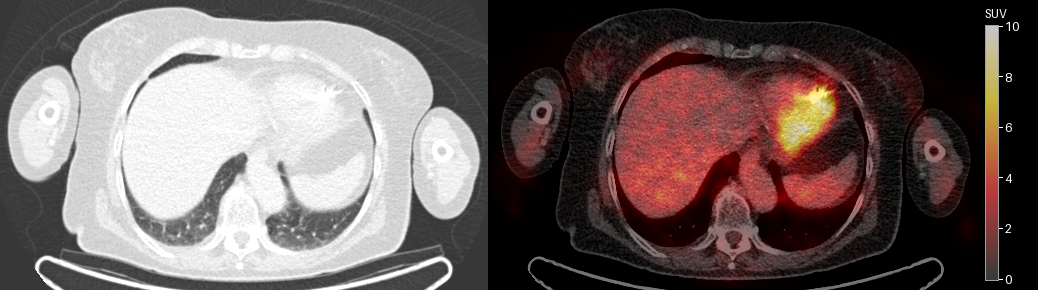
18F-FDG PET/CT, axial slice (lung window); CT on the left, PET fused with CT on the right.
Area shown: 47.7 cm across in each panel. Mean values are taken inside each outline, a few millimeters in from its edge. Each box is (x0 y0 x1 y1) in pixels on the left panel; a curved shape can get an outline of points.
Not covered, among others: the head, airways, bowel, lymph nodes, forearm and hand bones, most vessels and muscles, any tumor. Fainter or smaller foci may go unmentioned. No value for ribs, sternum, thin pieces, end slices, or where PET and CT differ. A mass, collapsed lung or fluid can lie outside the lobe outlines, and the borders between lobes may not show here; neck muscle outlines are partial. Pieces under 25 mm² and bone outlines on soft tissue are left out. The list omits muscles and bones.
Level of the lung bases and upper abdomen.
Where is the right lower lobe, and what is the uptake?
Outline 238,153 246,155 244,172 224,192 218,204 215,228 203,240 187,246 165,245 137,225 125,194 124,181 133,199 148,214 157,218 178,217 204,197 219,167; SUVmean about 0.8.
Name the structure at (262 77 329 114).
Right ventricle, SUVmean about 4.1.
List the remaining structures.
Aorta: (248 164 284 213); SUVmean about 2.6
Left lower lobe: outline 279,161 286,166 293,194 313,209 346,206 364,191 370,178 358,213 334,240 317,248 298,251 279,246 270,239 265,221 270,215 280,212 287,200 287,189 278,169 and (371 133 375 143); SUVmean about 0.6
Myocardium: (302 101 341 140); peak over SUV 10, where the scale ends
Spleen: (293 155 363 206); SUVmean about 2.8
Left upper lobe: (362 110 372 132)
Right middle lobe: outline 181,53 220,57 212,62 176,66 148,79 157,67
Inferior vena cava: (222 133 250 154); SUVmean about 2.3
Liver: (124 66 255 216); SUVmean about 2.7